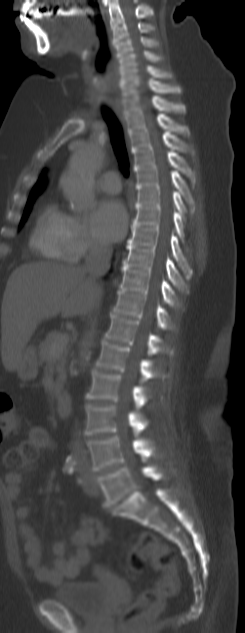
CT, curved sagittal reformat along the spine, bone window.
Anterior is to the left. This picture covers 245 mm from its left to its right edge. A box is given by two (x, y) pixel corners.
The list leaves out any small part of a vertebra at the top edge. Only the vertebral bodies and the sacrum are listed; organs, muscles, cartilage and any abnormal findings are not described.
The vertebral bodies shown are:
C2: (109, 0)-(123, 29) (only partly shown)
C3: (112, 27)-(126, 40)
C4: (117, 42)-(131, 53)
C5: (120, 54)-(134, 68)
C6: (121, 69)-(137, 80)
C7: (123, 82)-(137, 95)
T1: (123, 97)-(139, 110)
T2: (126, 114)-(142, 129)
T3: (130, 132)-(149, 146)
T4: (135, 150)-(153, 167)
T5: (137, 168)-(158, 185)
T6: (138, 186)-(159, 203)
T7: (137, 207)-(159, 224)
T8: (133, 228)-(158, 245)
T9: (127, 249)-(153, 268)
T10: (121, 270)-(149, 290)
T11: (117, 294)-(144, 317)
T12: (107, 318)-(137, 341)
L1: (99, 345)-(128, 368)
L2: (90, 373)-(119, 398)
L3: (87, 406)-(116, 431)
L4: (90, 438)-(122, 467)
L5: (101, 468)-(133, 503)
Sacrum and coccyx: (112, 489)-(209, 623)